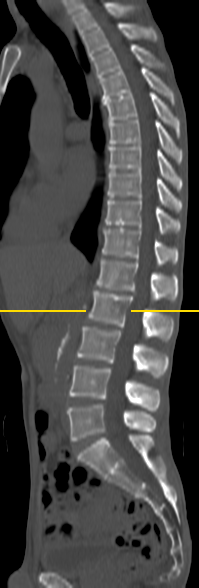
Sagittal CT along the spine; the yellow line, broken over the vertebra, marks the level of the next picture.
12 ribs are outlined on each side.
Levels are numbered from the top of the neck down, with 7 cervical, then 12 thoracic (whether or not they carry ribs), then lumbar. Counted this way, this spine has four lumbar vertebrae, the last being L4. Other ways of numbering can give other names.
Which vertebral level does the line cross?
Level: L1.
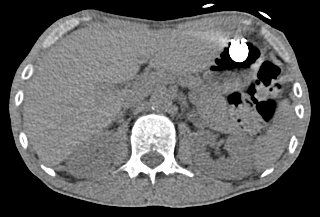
CT, axial slice, soft-tissue window.
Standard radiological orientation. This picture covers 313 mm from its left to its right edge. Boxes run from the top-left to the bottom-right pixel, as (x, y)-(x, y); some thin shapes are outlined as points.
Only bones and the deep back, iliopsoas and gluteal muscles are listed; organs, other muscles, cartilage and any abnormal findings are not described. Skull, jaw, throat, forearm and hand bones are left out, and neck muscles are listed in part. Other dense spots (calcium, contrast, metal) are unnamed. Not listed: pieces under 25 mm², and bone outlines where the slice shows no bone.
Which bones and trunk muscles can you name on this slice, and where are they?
L1 vertebra: (119, 114)-(192, 182). The left 8th rib is at (294, 83)-(301, 96). The left 9th rib is at (296, 104)-(302, 116). Left 10th rib at (290, 135)-(296, 151). The left 11th rib is at (262, 169)-(272, 176). The right 8th rib is at (22, 64)-(31, 79). Right 9th rib at (16, 90)-(22, 103). The right 10th rib is at (20, 132)-(25, 146). Right 11th rib at (42, 166)-(53, 174). Left deep back muscles: (157, 175)-(221, 203). Right deep back muscles at (89, 175)-(148, 203). The left psoas is at (179, 124)-(192, 160). The right psoas is at (116, 127)-(125, 160).